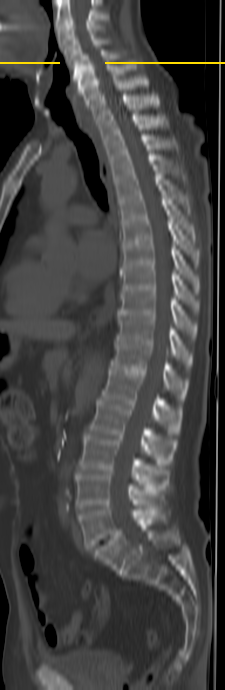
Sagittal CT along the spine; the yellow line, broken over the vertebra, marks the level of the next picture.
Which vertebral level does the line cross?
The line runs through the body of C5.
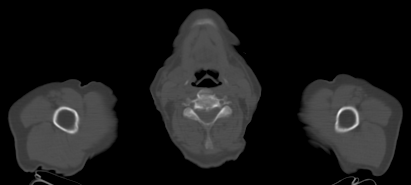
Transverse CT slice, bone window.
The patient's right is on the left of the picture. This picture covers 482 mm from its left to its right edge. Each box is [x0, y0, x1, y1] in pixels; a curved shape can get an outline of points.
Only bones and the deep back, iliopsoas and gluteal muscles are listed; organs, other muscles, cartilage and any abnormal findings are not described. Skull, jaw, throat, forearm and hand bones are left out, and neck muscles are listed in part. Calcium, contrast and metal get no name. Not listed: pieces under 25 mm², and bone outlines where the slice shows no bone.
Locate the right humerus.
At [52, 105, 78, 133].
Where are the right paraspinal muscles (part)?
At [188, 132, 196, 139].
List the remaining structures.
Left humerus: [335, 105, 359, 132]
Part of C4: [199, 90, 206, 93]
Left paraspinal muscles (part): [215, 128, 226, 140]
C5: [182, 96, 229, 109] and [183, 110, 199, 121] and [211, 111, 230, 125]
Part of C6: [205, 138, 211, 148] and [219, 106, 230, 113] and [185, 108, 196, 115] and [200, 120, 210, 125]